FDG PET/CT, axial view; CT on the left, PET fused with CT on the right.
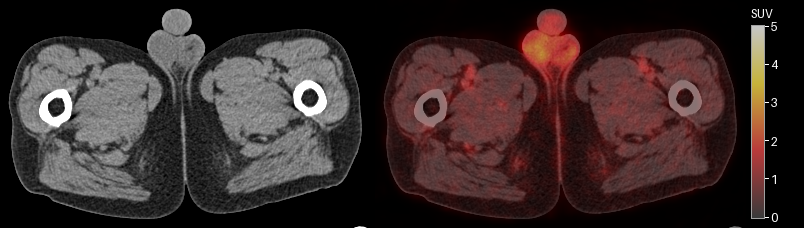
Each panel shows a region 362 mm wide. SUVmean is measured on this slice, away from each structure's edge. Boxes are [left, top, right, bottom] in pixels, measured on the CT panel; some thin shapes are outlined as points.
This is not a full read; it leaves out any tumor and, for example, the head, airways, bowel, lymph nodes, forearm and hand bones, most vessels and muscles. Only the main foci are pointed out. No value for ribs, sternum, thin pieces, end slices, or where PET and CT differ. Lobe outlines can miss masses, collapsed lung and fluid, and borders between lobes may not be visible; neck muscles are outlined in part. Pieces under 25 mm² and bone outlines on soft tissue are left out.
Level of the upper thighs, below the pelvic bones.
| Structure | Location | Uptake |
|---|---|---|
| left gluteus maximus | [239, 128, 325, 187] | SUVmean 0.5 |
| right gluteus maximus | [43, 144, 134, 197] | SUVmean 0.5 |
| left femur | [294, 80, 326, 116] | SUVmean 0.4 |
| right femur | [39, 89, 71, 126] | SUVmean 0.4 |